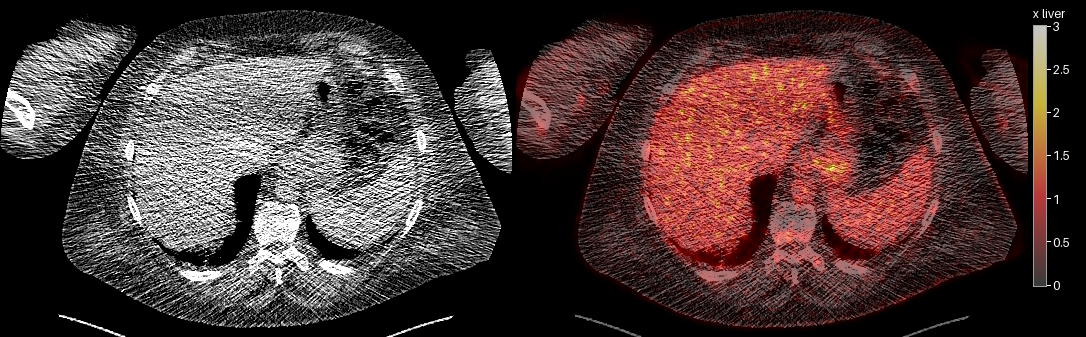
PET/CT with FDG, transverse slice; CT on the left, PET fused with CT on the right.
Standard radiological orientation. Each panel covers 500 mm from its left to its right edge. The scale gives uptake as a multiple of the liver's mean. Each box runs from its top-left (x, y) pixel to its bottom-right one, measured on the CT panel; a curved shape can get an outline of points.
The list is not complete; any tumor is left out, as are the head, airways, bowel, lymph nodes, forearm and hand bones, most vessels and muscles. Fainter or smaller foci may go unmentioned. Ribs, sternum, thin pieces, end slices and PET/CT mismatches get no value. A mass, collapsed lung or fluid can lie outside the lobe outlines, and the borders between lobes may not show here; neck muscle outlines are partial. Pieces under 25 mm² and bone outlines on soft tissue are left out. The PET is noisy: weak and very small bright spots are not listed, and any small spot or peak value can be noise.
Level of the lung bases and upper abdomen.
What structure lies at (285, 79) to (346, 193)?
Stomach, mean uptake 0.8 times the liver's; within 1 cm of its outline or inside it: peak uptake 2.4 times the liver's mean.
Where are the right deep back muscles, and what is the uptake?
At (217, 264) to (273, 297); mean uptake 0.3 times the liver's.
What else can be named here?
Aorta: (273, 176) to (300, 204); mean uptake 0.9 times the liver's
Right humerus: (5, 89) to (35, 128); mean uptake 0.5 times the liver's
Right lower lobe: outline (249, 174) (258, 177) (254, 212) (248, 235) (232, 261) (212, 267) (190, 265) (173, 258) (156, 242) (158, 240) (170, 250) (194, 251) (214, 245) (224, 234) (231, 233) (235, 229) (230, 193) (232, 183) (239, 176); mean uptake 0.4 times the liver's
Left lower lobe: outline (307, 216) (315, 229) (330, 242) (367, 252) (355, 259) (322, 259) (308, 242) (304, 227) and (379, 236) to (390, 245)
Spleen: (310, 154) to (412, 245); mean uptake 0.9 times the liver's
Inferior vena cava: (236, 159) to (254, 172)
Left deep back muscles: (285, 264) to (336, 296); mean uptake 0.3 times the liver's
Left ribs: (417, 130) to (425, 152) and (404, 199) to (421, 234) and (319, 261) to (350, 273)
Liver: (135, 58) to (331, 247); mean uptake on this slice 1.1 times the whole liver's mean
Vertebrae (parts of two levels): (256, 217) to (295, 243) and (249, 246) to (307, 273) and (276, 269) to (281, 282); mean uptake 0.9 times the liver's
Right ribs: (126, 140) to (133, 159) and (128, 196) to (140, 221) and (182, 271) to (222, 280)